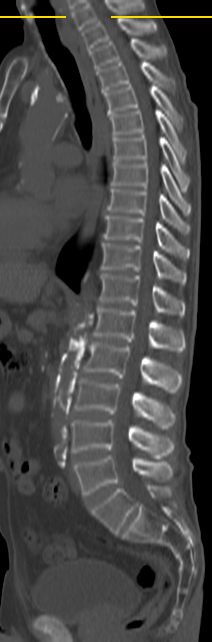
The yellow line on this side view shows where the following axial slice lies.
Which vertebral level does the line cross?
The line runs through the body of T1.
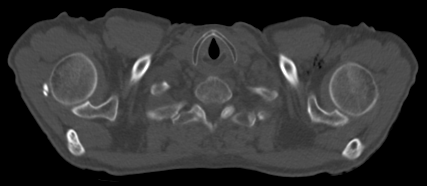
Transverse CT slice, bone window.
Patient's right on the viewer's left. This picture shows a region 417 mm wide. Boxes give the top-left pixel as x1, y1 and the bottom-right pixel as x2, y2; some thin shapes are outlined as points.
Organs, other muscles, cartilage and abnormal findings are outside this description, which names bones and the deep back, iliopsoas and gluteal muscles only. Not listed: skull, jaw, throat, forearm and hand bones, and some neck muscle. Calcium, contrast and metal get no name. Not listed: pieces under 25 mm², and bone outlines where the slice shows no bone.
On this slice:
- T1 vertebra: x1=195 y1=77 x2=232 y2=102
- Part of T2: x1=173 y1=105 x2=210 y2=127 and x1=231 y1=112 x2=254 y2=127 and x1=221 y1=106 x2=234 y2=116
- Left 1st rib: x1=253 y1=88 x2=277 y2=100
- Left 2nd rib: x1=250 y1=111 x2=266 y2=119
- Right 1st rib: x1=151 y1=81 x2=169 y2=94
- Right 2nd rib: x1=147 y1=102 x2=184 y2=119
- Left clavicle: x1=278 y1=53 x2=298 y2=91
- Right clavicle: x1=129 y1=52 x2=151 y2=85
- Left humerus: x1=328 y1=62 x2=378 y2=118
- Right humerus: x1=42 y1=52 x2=97 y2=107
- Left scapula: x1=307 y1=95 x2=353 y2=125 and x1=342 y1=138 x2=365 y2=159
- Right scapula: x1=69 y1=95 x2=117 y2=120 and x1=65 y1=129 x2=84 y2=155
- Left deep back muscles: x1=219 y1=125 x2=249 y2=151
- Right deep back muscles: x1=173 y1=123 x2=206 y2=150